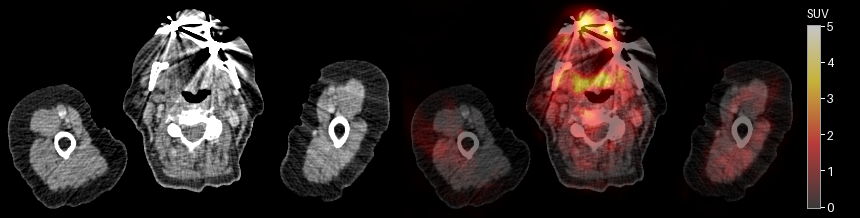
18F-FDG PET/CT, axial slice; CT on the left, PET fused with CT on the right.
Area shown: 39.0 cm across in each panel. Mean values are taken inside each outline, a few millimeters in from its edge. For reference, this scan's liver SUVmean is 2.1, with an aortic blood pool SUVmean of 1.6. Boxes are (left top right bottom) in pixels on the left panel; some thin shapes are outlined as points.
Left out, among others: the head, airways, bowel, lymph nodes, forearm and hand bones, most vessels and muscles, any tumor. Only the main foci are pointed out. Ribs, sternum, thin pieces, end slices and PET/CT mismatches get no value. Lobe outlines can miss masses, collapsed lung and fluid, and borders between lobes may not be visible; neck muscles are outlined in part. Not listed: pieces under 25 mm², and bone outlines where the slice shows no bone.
Level of the middle cervical spine.
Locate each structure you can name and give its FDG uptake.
| Structure | Location | Uptake |
|---|---|---|
| left humerus | (329 115 348 148) | mean SUV 0.1 |
| right humerus | (55 132 75 158) | mean SUV 0.2 |
| cervical vertebrae (parts of two levels) | (178 108 220 138) and (166 114 172 121) and (169 124 177 130) and (169 127 182 136) and (180 136 202 149) | mean SUV 1.7 |
Focal uptake at the level of the middle of the neck, over 4 cm in front of the spine, near the midline, at (197 24 209 35): SUV up to 4.4 here. A focus of increased uptake lies at the level of the middle of the neck, over 4 cm in front of the spine, at (175 14 189 31); SUV up to 4.3 here. There is a focus of increased uptake at the level of the middle of the neck, near the midline, in front of the spine (SUV up to 4.1 here), at (171 73 208 91).